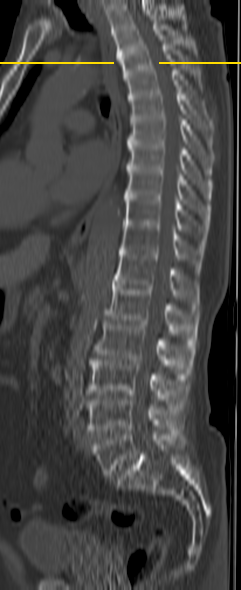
The yellow line on this side view shows where the following axial slice lies.
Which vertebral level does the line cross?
The line crosses the T4 vertebral body.
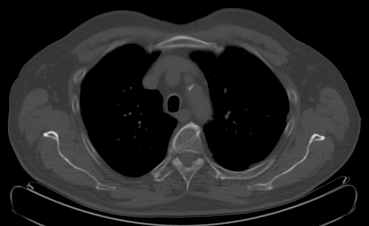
CT, axial slice, bone window.
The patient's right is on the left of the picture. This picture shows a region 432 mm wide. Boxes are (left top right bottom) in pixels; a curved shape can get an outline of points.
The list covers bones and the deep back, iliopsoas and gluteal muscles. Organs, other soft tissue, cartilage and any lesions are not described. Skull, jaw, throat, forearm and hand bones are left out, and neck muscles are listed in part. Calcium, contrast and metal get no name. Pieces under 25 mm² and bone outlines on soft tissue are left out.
Labeled structures:
T4 vertebra: (173 123 201 153) and outline 202,162 202,165 193,174 187,186 175,165 190,167
Part of T5: (155 169 170 181) and (172 158 181 165) and (193 158 202 164) and (211 172 217 177)
Left 2nd rib: (244 44 269 66)
Left 3rd rib: (288 89 296 103)
Left 4th rib: (284 119 293 136)
Left 5th rib: (211 160 273 178)
Right 3rd rib: (74 69 84 82)
Right 4th rib: (72 97 78 112)
Right 5th rib: (82 136 99 164) and (152 154 171 179)
Sternum: (157 35 207 48)
Left scapula: outline 314,133 322,135 324,138 313,141 309,145 305,158 276,178 273,187 269,189 261,186 248,187 255,183 268,182 299,161 304,156 310,137
Right scapula: outline 50,130 57,133 59,149 72,164 89,173 100,183 115,187 97,188 95,181 88,174 68,163 60,155 56,141 44,136 44,133
Left deep back muscles: (192 171 216 191)
Right deep back muscles: (155 173 183 194)